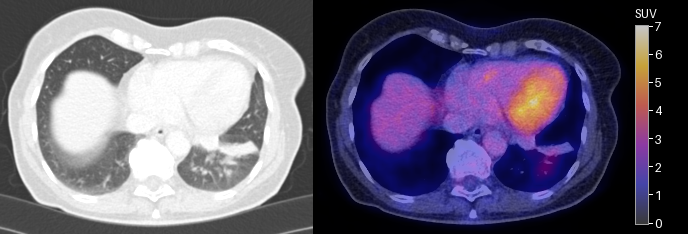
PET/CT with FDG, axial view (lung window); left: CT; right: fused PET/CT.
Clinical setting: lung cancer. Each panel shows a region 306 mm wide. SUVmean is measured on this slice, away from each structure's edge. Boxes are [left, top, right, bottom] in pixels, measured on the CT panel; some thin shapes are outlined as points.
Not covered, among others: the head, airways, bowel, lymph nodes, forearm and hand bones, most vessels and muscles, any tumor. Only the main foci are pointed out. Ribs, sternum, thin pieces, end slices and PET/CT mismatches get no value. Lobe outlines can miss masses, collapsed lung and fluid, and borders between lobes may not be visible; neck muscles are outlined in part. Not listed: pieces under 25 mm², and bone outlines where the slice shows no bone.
Lower chest and upper abdomen.
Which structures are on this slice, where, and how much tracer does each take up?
Structures:
- Liver: [57, 75, 113, 146]; SUVmean 2.7
- Left lower lobe: [177, 146, 258, 191] and [219, 126, 263, 150]; SUVmean 1.1
- Right lower lobe: [35, 79, 142, 194]; SUVmean 0.9
- Right middle lobe: [43, 35, 142, 86]; SUVmean 0.5
- Left upper lobe: [229, 72, 267, 134]; SUVmean 0.8
- Myocardium: outline 223,61 237,61 247,67 251,79 250,95 233,122 216,129 203,129 192,122 178,103 198,78; SUVmean 3.3
- Right atrium: [129, 81, 165, 120]; SUVmean 2.2
- Left ventricle: [197, 67, 244, 117]; SUVmean 4.8
- Right ventricle: [143, 56, 225, 109]; SUVmean 2.5
- Aorta: [166, 132, 190, 155]; SUVmean 2.2
- Inferior vena cava: [128, 113, 156, 132]; SUVmean 1.9
- Left deep back muscles: [160, 196, 211, 214]; SUVmean 1.0
- Right deep back muscles: [105, 196, 150, 214]; SUVmean 1.1
- Sternum: [145, 45, 171, 54]
- Vertebrae (parts of two levels): [129, 141, 173, 179] and [134, 186, 174, 200] and [152, 209, 159, 217]; SUVmean 1.8
- Right ribs: [41, 55, 53, 71] and [32, 87, 39, 105] and [32, 124, 36, 140] and [43, 161, 56, 182] and [74, 195, 96, 202]
- Left ribs: [211, 39, 242, 54] and [258, 66, 268, 80] and [266, 93, 271, 111] and [265, 127, 268, 143] and [248, 163, 261, 182] and [215, 190, 234, 199]